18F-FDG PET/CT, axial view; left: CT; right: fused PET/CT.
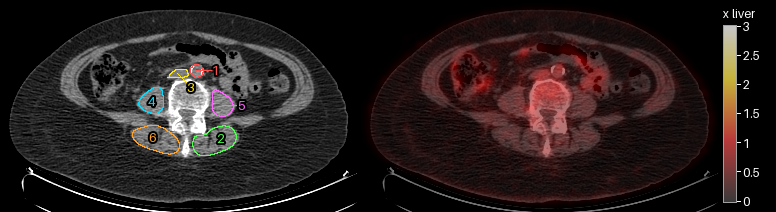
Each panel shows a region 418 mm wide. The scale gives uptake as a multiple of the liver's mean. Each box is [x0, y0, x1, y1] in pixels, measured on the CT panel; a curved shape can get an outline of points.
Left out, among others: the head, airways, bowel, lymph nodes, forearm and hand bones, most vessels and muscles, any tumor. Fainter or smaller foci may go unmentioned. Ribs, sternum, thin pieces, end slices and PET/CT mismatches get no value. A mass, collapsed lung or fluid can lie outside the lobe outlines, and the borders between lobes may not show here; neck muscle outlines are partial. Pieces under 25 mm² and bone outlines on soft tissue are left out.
The slice passes through the abdomen.
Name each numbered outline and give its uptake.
1: aorta
2: left deep back muscles, mean uptake 0.3 times the liver's
3: inferior vena cava
4: right psoas, mean uptake 0.4 times the liver's
5: left psoas, mean uptake 0.4 times the liver's
6: right deep back muscles, mean uptake 0.3 times the liver's
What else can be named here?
Vertebrae (parts of two levels): [158, 79, 207, 132] and [174, 123, 184, 133] and [191, 123, 200, 132] and [182, 140, 188, 156]; mean uptake 0.9 times the liver's